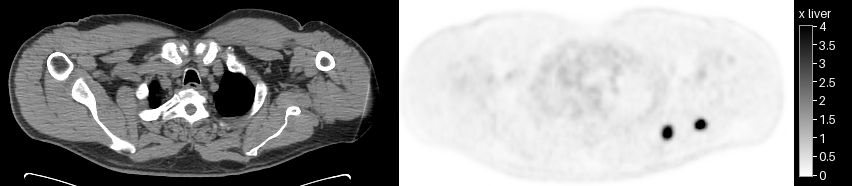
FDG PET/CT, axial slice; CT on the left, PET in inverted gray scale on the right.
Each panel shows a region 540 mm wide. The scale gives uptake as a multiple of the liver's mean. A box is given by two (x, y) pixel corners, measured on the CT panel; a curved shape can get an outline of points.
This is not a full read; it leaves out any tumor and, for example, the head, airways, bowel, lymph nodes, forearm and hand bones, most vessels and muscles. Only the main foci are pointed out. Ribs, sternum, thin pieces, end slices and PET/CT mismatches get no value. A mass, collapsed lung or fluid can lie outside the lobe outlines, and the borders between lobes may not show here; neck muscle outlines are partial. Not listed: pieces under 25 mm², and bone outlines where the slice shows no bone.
Level of the thoracic inlet.
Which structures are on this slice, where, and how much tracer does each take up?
Anatomy and uptake:
Left upper lobe: (214, 72)-(252, 116); mean uptake 0.2 times the liver's
Right upper lobe: (150, 84)-(157, 107)
Left thyroid lobe: (197, 64)-(208, 77)
Left deep back muscles: (194, 120)-(217, 144); mean uptake 0.3 times the liver's
Right deep back muscles: (162, 119)-(185, 141); mean uptake 0.3 times the liver's
Left clavicle: (203, 42)-(217, 63); mean uptake 0.6 times the liver's
Right clavicle: (159, 43)-(181, 63); mean uptake 0.5 times the liver's
Left humerus: (315, 51)-(334, 70); mean uptake 0.4 times the liver's
Right humerus: (47, 52)-(73, 81); mean uptake 0.4 times the liver's
Left scapula: outline (290, 106) (298, 107) (299, 113) (296, 115) (290, 114) (287, 117) (286, 124) (276, 136) (268, 139) (266, 141) (268, 143) (258, 149) (255, 154) (248, 154) (247, 152) (281, 128) (285, 122) (286, 111); mean uptake 0.3 times the liver's
Right scapula: outline (81, 78) (94, 96) (98, 119) (115, 136) (131, 143) (134, 147) (133, 151) (129, 148) (113, 148) (111, 139) (93, 117) (89, 108) (73, 97) (72, 88); mean uptake 0.4 times the liver's
Sternum: (195, 43)-(206, 54) and (178, 45)-(187, 53)
Vertebrae (parts of two levels): (179, 90)-(191, 95) and (163, 92)-(208, 121); mean uptake 0.6 times the liver's
Right ribs: (137, 84)-(147, 98) and outline (175, 96) (177, 101) (156, 118) (144, 119) (141, 117) (140, 114) (142, 112) (155, 110)
Left ribs: (227, 55)-(245, 73) and (251, 84)-(265, 114)
There is a focus of increased uptake at the level of the lower neck or upper chest, 15 cm left of the midline (peak above 4 times the liver's mean, the top of the scale), at (295, 118)-(308, 130). Focal uptake in the lower neck or upper chest, left of the midline, next to the left scapula, at (262, 125)-(274, 140): peak above 4 times the liver's mean, the top of the scale.